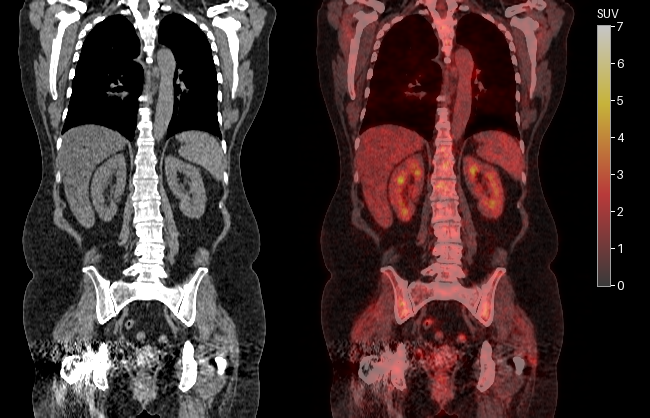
PET/CT with FDG, coronal view; CT on the left, PET fused with CT on the right.
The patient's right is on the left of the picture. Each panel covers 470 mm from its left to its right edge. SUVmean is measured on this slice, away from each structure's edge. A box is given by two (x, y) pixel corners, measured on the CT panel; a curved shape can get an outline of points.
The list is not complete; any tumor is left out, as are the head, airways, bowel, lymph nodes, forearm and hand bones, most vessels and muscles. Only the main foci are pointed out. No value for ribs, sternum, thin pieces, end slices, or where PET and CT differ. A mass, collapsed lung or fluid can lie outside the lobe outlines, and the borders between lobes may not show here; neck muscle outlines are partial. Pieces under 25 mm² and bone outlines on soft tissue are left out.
The plane lies in the back part of the trunk.
Left kidney (165, 156)-(206, 216): SUVmean 2.3. The right kidney is at (90, 154)-(125, 220), SUVmean 2.4. Liver, (59, 126)-(124, 228), SUVmean 1.8. Left lower lobe (167, 62)-(220, 138) and (174, 71)-(176, 81): SUVmean 0.5. The right lower lobe is at (62, 64)-(142, 140), SUVmean 0.6. Left upper lobe (158, 15)-(213, 66): SUVmean 0.5. The right upper lobe is at (76, 15)-(138, 68), SUVmean 0.6. Spleen, (175, 131)-(223, 179), SUVmean 1.9. Aorta, (153, 49)-(175, 141), SUVmean 1.6. The left gluteus maximus is at (214, 311)-(236, 359), SUVmean 1.3. Right gluteus maximus, (56, 315)-(72, 346), SUVmean 1.7. Left gluteus medius, (196, 276)-(225, 351), SUVmean 1.0. Right gluteus medius, (67, 276)-(95, 342), SUVmean 1.2. Left psoas, outline (161, 186) (175, 225) (176, 241) (178, 242) (176, 252) (172, 258) (169, 254) (167, 236) (165, 235) (165, 214) (162, 211) (162, 195) (159, 190), SUVmean 1.0. The right psoas is at (120, 189)-(131, 245), SUVmean 0.7. The left ilium is at (177, 266)-(207, 325), SUVmean 2.2. Left hip bone (179, 341)-(195, 391): SUVmean 1.4. Right ilium, (82, 266)-(115, 323), SUVmean 2.1. Right hip bone, (84, 343)-(108, 389), SUVmean 1.6. Sacrum (109, 279)-(183, 314): SUVmean 1.6. Left clavicle (207, 0)-(233, 16): SUVmean 1.1. Right clavicle, (62, 0)-(85, 12), SUVmean 1.0. Left femur: (215, 356)-(225, 374). Right femur, (60, 356)-(80, 383), SUVmean 0.7. Left scapula, outline (229, 13) (239, 22) (239, 27) (236, 30) (237, 81) (233, 96) (233, 62) (229, 50) (228, 37) (222, 29) (215, 27) (212, 23) (213, 17) (217, 15) (218, 17) (225, 17) and (233, 0)-(247, 12), SUVmean 1.1. Right scapula, outline (61, 6) (67, 13) (78, 9) (78, 20) (71, 21) (61, 36) (55, 71) (56, 96) (54, 98) (49, 85) (49, 67) (52, 41) (57, 35) (59, 23) (56, 13) and (47, 0)-(61, 6), SUVmean 1.2. The vertebrae (parts of 15 levels) are at (121, 0)-(137, 6) and (148, 0)-(164, 6) and (131, 6)-(158, 23) and (138, 22)-(155, 36) and (142, 36)-(154, 48) and (144, 49)-(151, 55) and (140, 109)-(148, 111) and (138, 112)-(150, 125) and (137, 126)-(152, 140) and (135, 142)-(154, 156) and (134, 159)-(156, 177) and (132, 180)-(159, 200) and (132, 201)-(162, 222) and (135, 223)-(162, 241) and (135, 244)-(162, 263) and (123, 264)-(166, 280), SUVmean 2.2. The right ribs are at (118, 0)-(120, 5) and (121, 9)-(129, 14) and (93, 17)-(103, 23) and (85, 24)-(90, 29) and (78, 30)-(84, 38) and (76, 41)-(81, 50) and (73, 52)-(78, 61) and (69, 69)-(73, 80) and (67, 88)-(70, 96) and (62, 109)-(66, 121) and (57, 139)-(60, 149) and (56, 171)-(58, 181). Left ribs: (162, 4)-(169, 10) and (184, 15)-(195, 21) and (200, 24)-(208, 31) and (207, 32)-(212, 38) and (210, 43)-(216, 51) and (213, 56)-(218, 65) and (217, 73)-(221, 83) and (217, 92)-(221, 102) and (217, 112)-(221, 125) and (222, 141)-(225, 153) and (224, 172)-(227, 183) and (219, 202)-(221, 207).
On PET there is increased uptake at (173, 169)-(175, 171), in or next to the left kidney (peak SUV 4.2 in this picture). Increased uptake in or close to the right kidney lies at (100, 178)-(104, 183); peak SUV 4.7 in this picture.